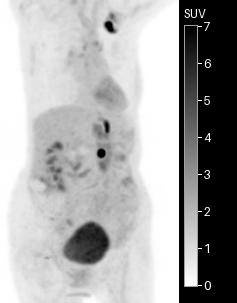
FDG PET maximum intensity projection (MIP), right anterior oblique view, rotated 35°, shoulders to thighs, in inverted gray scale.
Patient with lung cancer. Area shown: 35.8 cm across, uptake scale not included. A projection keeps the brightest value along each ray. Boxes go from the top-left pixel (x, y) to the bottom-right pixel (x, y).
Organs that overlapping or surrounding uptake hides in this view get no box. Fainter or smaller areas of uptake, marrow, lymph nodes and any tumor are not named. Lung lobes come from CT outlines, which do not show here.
| Structure | Location | Uptake |
|---|---|---|
| heart | (72, 59) to (129, 116) | peak SUV 3.4 in this picture |
| liver | (27, 104) to (126, 183) | projected value about SUV 1.9 |
| left kidney | (86, 120) to (120, 183) | peak SUV 4.1 in this picture |
| right kidney | (40, 138) to (71, 188) | peak SUV 5.1 in this picture |
| urinary bladder | (63, 230) to (112, 266) | peak SUV 6.6 in this picture |
Focal uptake in the left lung field, in or next to the left upper lobe, at (102, 11) to (118, 33): peak above SUV 7, the top of the scale.
Further areas of uptake project over the abdomen or pelvis at (64, 221) to (105, 248) and (96, 148) to (106, 158); brightest of these: peak above SUV 7, the top of the scale.